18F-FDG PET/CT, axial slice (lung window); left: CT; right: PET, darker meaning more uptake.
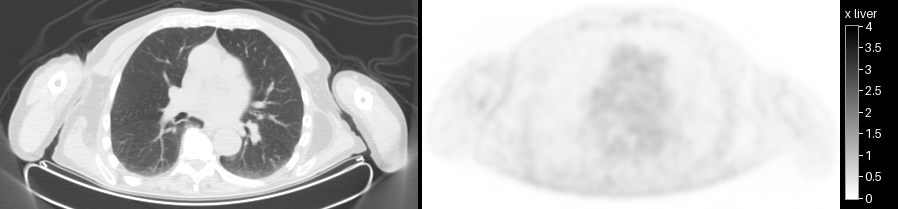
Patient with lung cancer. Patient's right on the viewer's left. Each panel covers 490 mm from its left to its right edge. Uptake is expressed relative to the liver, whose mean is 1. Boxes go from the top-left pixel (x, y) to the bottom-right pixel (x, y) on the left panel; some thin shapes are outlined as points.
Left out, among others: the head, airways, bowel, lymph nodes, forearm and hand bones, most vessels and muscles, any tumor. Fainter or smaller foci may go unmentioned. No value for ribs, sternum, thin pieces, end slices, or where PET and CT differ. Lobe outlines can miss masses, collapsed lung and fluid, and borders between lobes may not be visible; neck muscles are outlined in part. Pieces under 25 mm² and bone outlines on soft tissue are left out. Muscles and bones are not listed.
Chest.
Lower lobe of the left lung, (220, 127) to (293, 179), about 0.4 x liver. Lower lobe of the right lung (111, 110) to (202, 176): about 0.3 x liver. Middle lobe of the right lung at (111, 91) to (169, 125). Upper lobe of the left lung, (216, 29) to (303, 148), about 0.2 x liver. The upper lobe of the right lung is at (111, 26) to (215, 112), about 0.2 x liver. The left atrium is at (207, 98) to (237, 117). Aorta (189, 45) to (219, 77) and (214, 128) to (241, 154): about 0.7 x liver. Pulmonary artery, (218, 58) to (239, 81) and (173, 91) to (202, 110), about 0.7 x liver.